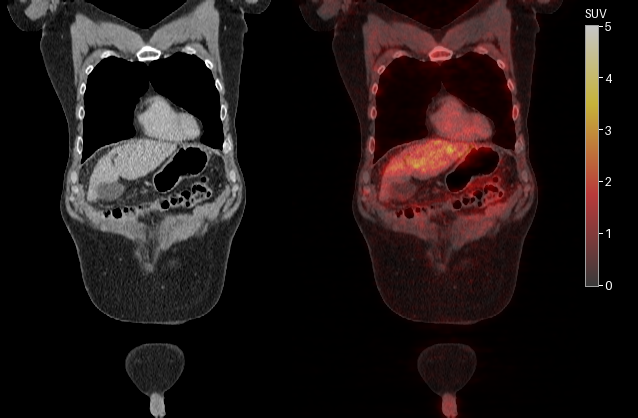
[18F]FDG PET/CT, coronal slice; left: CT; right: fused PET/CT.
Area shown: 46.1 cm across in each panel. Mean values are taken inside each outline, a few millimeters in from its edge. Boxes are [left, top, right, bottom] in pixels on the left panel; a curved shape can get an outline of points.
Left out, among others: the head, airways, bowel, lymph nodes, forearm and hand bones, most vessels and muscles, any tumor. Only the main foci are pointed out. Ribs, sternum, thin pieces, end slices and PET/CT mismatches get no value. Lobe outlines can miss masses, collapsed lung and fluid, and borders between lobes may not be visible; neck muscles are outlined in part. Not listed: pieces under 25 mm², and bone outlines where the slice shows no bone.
The plane lies in the front part of the trunk.
Anatomy and uptake:
Gallbladder: [97, 184, 123, 200]; mean SUV 0.8
Liver: [87, 141, 176, 200]; mean SUV 1.8
Lower lobe of the left lung: [212, 146, 221, 149]
Lower lobe of the right lung: [82, 157, 86, 160]
Middle lobe of the right lung: [83, 99, 135, 156]; mean SUV 0.2
Upper lobe of the left lung: [148, 52, 222, 145]; mean SUV 0.3
Upper lobe of the right lung: [84, 56, 147, 104]; mean SUV 0.3
Stomach with its contents: [153, 144, 209, 192]; mean SUV 0.4
Heart muscle: [175, 111, 201, 140]
Left ventricle: [182, 118, 196, 136]; mean SUV 1.1
Right ventricle: [139, 96, 184, 141]; mean SUV 1.2
Sternum: [137, 47, 159, 59]
Right ribs: [101, 51, 111, 57] and [85, 66, 92, 74] and [80, 84, 84, 93] and [78, 107, 84, 117] and [77, 137, 82, 153]
Left ribs: [183, 49, 194, 53] and [205, 60, 211, 68] and [215, 81, 221, 91] and [220, 105, 225, 119] and [225, 141, 230, 149]